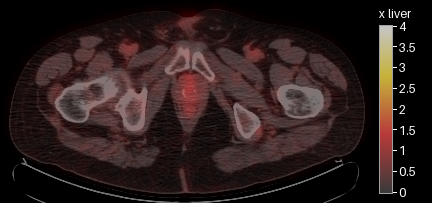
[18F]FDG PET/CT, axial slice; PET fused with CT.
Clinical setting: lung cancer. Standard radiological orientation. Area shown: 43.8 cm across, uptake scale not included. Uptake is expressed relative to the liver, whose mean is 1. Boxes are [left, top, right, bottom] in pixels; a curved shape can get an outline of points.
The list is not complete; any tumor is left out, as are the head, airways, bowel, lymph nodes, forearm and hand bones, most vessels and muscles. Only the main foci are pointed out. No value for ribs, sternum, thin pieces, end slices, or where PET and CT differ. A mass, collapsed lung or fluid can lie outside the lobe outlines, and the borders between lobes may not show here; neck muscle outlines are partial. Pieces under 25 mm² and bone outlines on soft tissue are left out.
Pelvis.
Right femoral artery: [119, 44, 126, 51]. Right femoral vein: [128, 45, 135, 52]. The left gluteus maximus is at [216, 125, 325, 171], about 0.2 x liver. Right gluteus maximus, [58, 126, 155, 166], about 0.3 x liver. The left iliopsoas muscle is at [271, 64, 291, 82], about 0.3 x liver. Right iliopsoas muscle, [87, 53, 111, 72], about 0.4 x liver. Left ischium, [233, 103, 259, 138], about 0.3 x liver. The left pubis is at [192, 49, 213, 81], about 0.3 x liver. Right ischium, [115, 89, 146, 131], about 0.3 x liver. Right pubis [165, 47, 188, 74]: about 0.4 x liver. The left femur is at [277, 84, 324, 118], about 0.1 x liver. Right femur, [55, 75, 118, 122], about 0.2 x liver.